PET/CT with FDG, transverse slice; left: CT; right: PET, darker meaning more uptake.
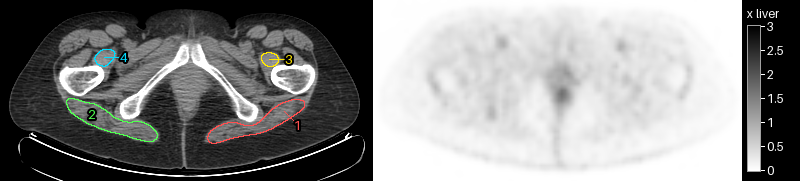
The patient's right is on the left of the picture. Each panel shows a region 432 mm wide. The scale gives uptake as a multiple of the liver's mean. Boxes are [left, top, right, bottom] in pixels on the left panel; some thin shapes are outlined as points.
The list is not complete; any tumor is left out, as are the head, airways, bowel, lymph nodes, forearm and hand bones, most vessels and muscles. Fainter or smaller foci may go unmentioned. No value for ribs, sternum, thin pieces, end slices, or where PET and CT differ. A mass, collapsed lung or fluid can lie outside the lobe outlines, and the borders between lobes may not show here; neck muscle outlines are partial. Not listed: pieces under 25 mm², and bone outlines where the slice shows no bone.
Pelvis.
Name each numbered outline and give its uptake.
1: left gluteus maximus, about 0.3 x liver
2: right gluteus maximus, about 0.3 x liver
3: left iliopsoas muscle, about 0.3 x liver
4: right iliopsoas muscle, about 0.5 x liver
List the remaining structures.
Left ischium and pubis: outline 195,44 200,45 208,63 240,95 256,106 257,114 252,121 241,119 225,90 192,61 190,53; about 0.4 x liver
Right ischium and pubis: outline 182,45 188,49 186,62 154,84 141,99 139,112 135,117 123,118 120,104 137,93 168,64; about 0.5 x liver
Left femur: [271, 64, 314, 93]; about 0.3 x liver
Right femur: [59, 65, 104, 95]; about 0.3 x liver